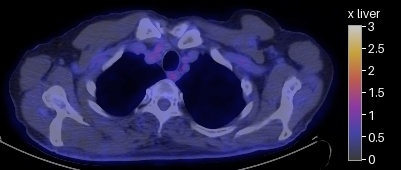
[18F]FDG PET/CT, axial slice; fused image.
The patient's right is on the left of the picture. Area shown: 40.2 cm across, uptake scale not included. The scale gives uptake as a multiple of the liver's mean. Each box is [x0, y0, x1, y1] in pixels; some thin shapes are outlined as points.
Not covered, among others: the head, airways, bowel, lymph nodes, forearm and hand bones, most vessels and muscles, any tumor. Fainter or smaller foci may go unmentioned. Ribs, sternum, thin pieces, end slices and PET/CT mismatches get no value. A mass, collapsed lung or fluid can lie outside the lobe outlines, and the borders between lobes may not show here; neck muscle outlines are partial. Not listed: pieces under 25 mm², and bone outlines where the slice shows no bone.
The slice passes through the chest.
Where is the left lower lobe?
At [206, 124, 217, 126].
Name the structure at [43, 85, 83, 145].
Right scapula, mean uptake 0.4 times the liver's.
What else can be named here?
Vertebrae (parts of two levels): [152, 79, 176, 92] and [139, 93, 182, 121]
Left scapula: outline 290,75 295,75 301,81 301,87 292,97 290,134 280,138 283,123 279,118 236,136 238,132 279,106 283,84; mean uptake 0.4 times the liver's
Right thyroid lobe: [161, 44, 171, 53]
Right upper lobe: [97, 54, 164, 114]; mean uptake 0.2 times the liver's
Right deep back muscles: [132, 114, 156, 135]; mean uptake 0.4 times the liver's
Left deep back muscles: [165, 118, 190, 138]; mean uptake 0.4 times the liver's
Sternum: [154, 22, 186, 36]
Left clavicle: [178, 27, 203, 47]; mean uptake 0.3 times the liver's
Right ribs: [103, 52, 121, 69] and [87, 82, 95, 96] and [141, 90, 150, 103] and [90, 102, 107, 115]
Left ribs: [212, 51, 231, 69] and [241, 80, 250, 95] and [180, 93, 182, 103] and [241, 104, 251, 117] and [191, 123, 231, 135]
Left upper lobe: [176, 55, 243, 124]; mean uptake 0.2 times the liver's
Right clavicle: [135, 18, 160, 39]; mean uptake 0.4 times the liver's